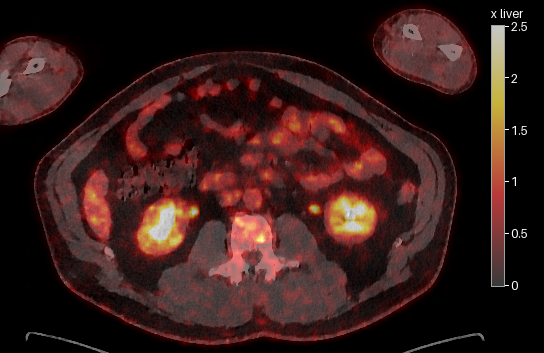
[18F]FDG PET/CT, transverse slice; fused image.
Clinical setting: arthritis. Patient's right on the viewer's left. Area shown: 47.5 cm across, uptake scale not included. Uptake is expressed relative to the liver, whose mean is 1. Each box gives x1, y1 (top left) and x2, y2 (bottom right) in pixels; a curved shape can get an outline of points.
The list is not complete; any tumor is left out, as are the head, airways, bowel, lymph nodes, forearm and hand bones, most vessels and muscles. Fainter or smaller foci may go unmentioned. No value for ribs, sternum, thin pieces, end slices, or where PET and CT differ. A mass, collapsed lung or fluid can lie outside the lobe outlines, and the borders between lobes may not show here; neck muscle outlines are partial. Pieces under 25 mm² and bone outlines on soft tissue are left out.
The slice passes through the abdomen.
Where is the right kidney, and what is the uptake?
At x1=136 y1=200 x2=189 y2=254; mean uptake 2.5 times the liver's.
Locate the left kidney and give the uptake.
At x1=324 y1=195 x2=377 y2=242; mean uptake 1.8 times the liver's.
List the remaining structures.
Vertebra: x1=209 y1=217 x2=298 y2=279; mean uptake 0.9 times the liver's
Right psoas: x1=192 y1=221 x2=225 y2=265; mean uptake 0.1 times the liver's
Inferior vena cava: x1=219 y1=189 x2=238 y2=205; mean uptake 1.0 times the liver's
Right rib: x1=104 y1=247 x2=113 y2=257
Liver: x1=83 y1=171 x2=109 y2=237; here 1.0 times the whole liver's mean
Left rib: x1=395 y1=238 x2=400 y2=244
Left deep back muscles: x1=263 y1=267 x2=340 y2=320; mean uptake 0.2 times the liver's
Left psoas: x1=275 y1=216 x2=314 y2=255; mean uptake 0.2 times the liver's
Right deep back muscles: x1=164 y1=278 x2=253 y2=323; mean uptake 0.2 times the liver's
Aorta: x1=242 y1=189 x2=261 y2=208; mean uptake 0.8 times the liver's
Increased uptake in or close to the left kidney lies at x1=312 y1=206 x2=316 y2=211 and x1=340 y1=199 x2=366 y2=230; brightest of these: peak above 2.5 times the liver's mean, the top of the scale. On PET there is increased uptake at x1=148 y1=205 x2=175 y2=242 and x1=191 y1=209 x2=197 y2=215, in or next to the right kidney (brightest of these: peak above 2.5 times the liver's mean, the top of the scale).